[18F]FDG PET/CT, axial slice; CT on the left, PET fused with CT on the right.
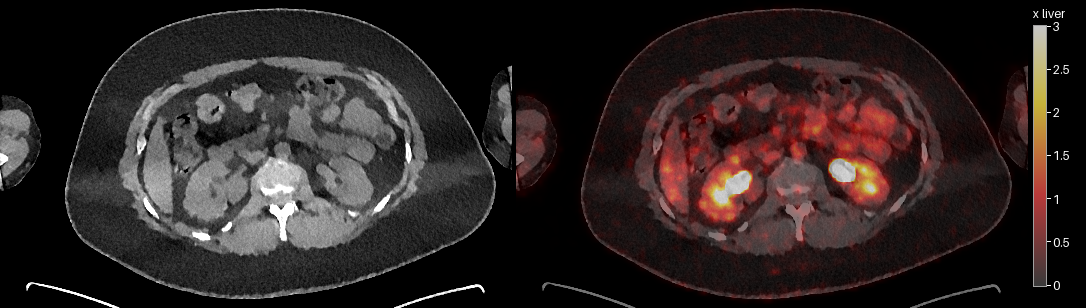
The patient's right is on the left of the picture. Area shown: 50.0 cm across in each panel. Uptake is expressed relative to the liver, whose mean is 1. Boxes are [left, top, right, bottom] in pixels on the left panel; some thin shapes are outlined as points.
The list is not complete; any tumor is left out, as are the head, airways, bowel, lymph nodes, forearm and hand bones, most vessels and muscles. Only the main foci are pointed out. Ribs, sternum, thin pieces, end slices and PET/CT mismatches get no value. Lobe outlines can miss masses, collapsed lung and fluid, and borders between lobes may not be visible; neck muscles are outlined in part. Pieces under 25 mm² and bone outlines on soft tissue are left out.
Abdomen.
| Structure | Location | Uptake |
|---|---|---|
| left kidney | [325, 157, 372, 205] | about 1.6 x liver |
| right kidney | [183, 161, 246, 220] | about 1.5 x liver |
| liver | [143, 118, 171, 211] | mean uptake on this slice 0.8 times the whole liver's mean |
| pancreas | [233, 134, 263, 154] | about 0.5 x liver |
| aorta | [275, 142, 291, 157] | - |
| IVC | [245, 151, 263, 162] | - |
| left paraspinal muscles | [289, 209, 348, 246] | about 0.1 x liver |
| right paraspinal muscles | [224, 216, 277, 251] | about 0.2 x liver |
| left psoas muscle | [301, 173, 311, 197] | - |
| right psoas muscle | [251, 183, 260, 203] | - |
| right humerus | [0, 152, 6, 164] | - |
| vertebrae (parts of two levels) | [265, 160, 291, 168] and outline 288,203 292,204 294,211 286,218 284,223 286,239 282,240 279,237 281,236 281,226 278,218 270,213 270,208 275,206 281,211 | - |
| right ribs | [137, 141, 145, 152] and [144, 198, 156, 215] and [221, 223, 231, 231] and [192, 232, 208, 239] | - |
| left ribs | [406, 143, 410, 162] and [375, 193, 390, 211] and [349, 212, 357, 215] | - |
Increased uptake in or close to the left kidney lies at [313, 158, 356, 181] and [346, 180, 360, 193]; brightest of these: peak above the display maximum of 3 x liver. Increased uptake in or close to the right kidney lies at [195, 171, 234, 205]; peak above the display maximum of 3 x liver.